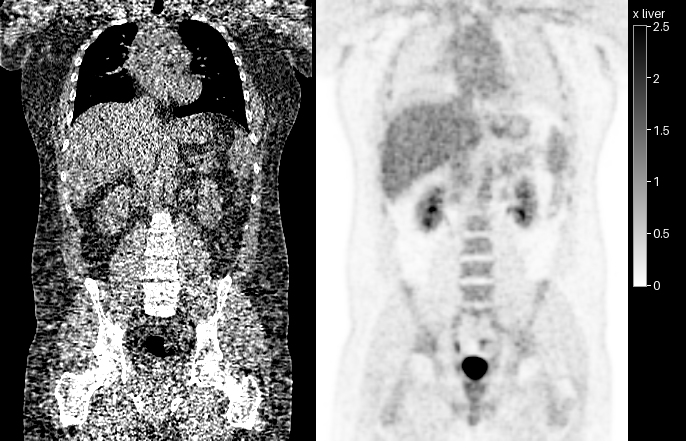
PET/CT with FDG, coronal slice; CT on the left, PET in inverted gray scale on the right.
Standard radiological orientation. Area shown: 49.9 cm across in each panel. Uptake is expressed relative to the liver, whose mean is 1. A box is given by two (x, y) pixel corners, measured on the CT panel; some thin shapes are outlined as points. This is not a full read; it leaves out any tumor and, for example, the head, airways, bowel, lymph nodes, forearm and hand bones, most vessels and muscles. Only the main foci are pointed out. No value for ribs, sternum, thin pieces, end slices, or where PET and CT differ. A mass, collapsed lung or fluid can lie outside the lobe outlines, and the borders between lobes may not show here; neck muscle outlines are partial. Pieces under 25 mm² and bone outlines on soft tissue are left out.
The plane lies in the middle of the trunk.
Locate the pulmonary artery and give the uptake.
At (141, 44)-(184, 62); mean uptake 0.9 times the liver's.
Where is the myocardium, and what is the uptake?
At (178, 79)-(199, 102); mean uptake 0.6 times the liver's.
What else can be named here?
Right gluteus medius: (54, 287)-(90, 376); mean uptake 0.3 times the liver's
Left atrium: (141, 66)-(182, 96); mean uptake 0.9 times the liver's
Right ilium and acetabulum: outline (88, 277) (93, 278) (97, 284) (99, 301) (103, 310) (115, 324) (121, 327) (121, 351) (126, 362) (125, 383) (120, 380) (119, 369) (115, 368) (114, 364) (107, 359) (96, 358) (94, 355) (99, 319) (93, 300) (84, 285) (85, 278); mean uptake 0.6 times the liver's
Right middle lobe: (77, 66)-(131, 91); mean uptake 0.3 times the liver's
Liver: (65, 104)-(164, 206); mean uptake on this slice 1.1 times the whole liver's mean
Right kidney: (97, 186)-(130, 235); mean uptake 1.3 times the liver's
Left ilium and acetabulum: outline (226, 275) (231, 278) (231, 283) (215, 325) (217, 346) (222, 358) (220, 364) (209, 364) (205, 367) (197, 368) (196, 377) (201, 378) (204, 384) (203, 386) (197, 386) (196, 384) (190, 386) (190, 369) (197, 348) (196, 324) (197, 322) (206, 321) (216, 307) (216, 302) (218, 301) (216, 287) (221, 278); mean uptake 0.6 times the liver's
Left gluteus minimus: (219, 331)-(237, 371); mean uptake 0.3 times the liver's
Pancreas: (193, 154)-(218, 175); mean uptake 0.6 times the liver's
Portal and splenic vein: (188, 158)-(196, 162)
Sacrum: (144, 305)-(176, 317); mean uptake 0.8 times the liver's
Left ribs: (192, 15)-(204, 20) and (216, 26)-(223, 31) and (228, 42)-(234, 49) and (235, 57)-(240, 65) and (240, 72)-(245, 80) and (244, 91)-(248, 100) and (246, 110)-(250, 121) and (250, 133)-(255, 143) and (254, 163)-(257, 172) and (251, 195)-(255, 203)
Stomach: (175, 120)-(212, 144); mean uptake 0.7 times the liver's
Left upper lobe: (180, 22)-(240, 91); mean uptake 0.3 times the liver's
Spleen: (229, 130)-(252, 179); mean uptake 0.8 times the liver's
Left kidney: (196, 180)-(221, 228); mean uptake 1.3 times the liver's
Left inferior pubic (ischiopubic) ramus: (171, 396)-(182, 411); mean uptake 0.6 times the liver's
Right inferior pubic (ischiopubic) ramus: (132, 396)-(142, 412); mean uptake 0.7 times the liver's
Left iliopsoas: (175, 214)-(215, 317); mean uptake 0.2 times the liver's
Right lower lobe: (72, 86)-(134, 124); mean uptake 0.4 times the liver's
Aorta: (163, 155)-(176, 206) and (152, 34)-(171, 46); mean uptake 0.9 times the liver's
Left humerus: (263, 0)-(272, 3)
Right upper lobe: (79, 25)-(135, 69); mean uptake 0.3 times the liver's
Left gluteus medius: (224, 286)-(268, 371); mean uptake 0.3 times the liver's
Right femur: (54, 356)-(116, 425); mean uptake 0.4 times the liver's
Left lower lobe: (173, 88)-(248, 131); mean uptake 0.2 times the liver's
Right iliopsoas: (98, 221)-(145, 323); mean uptake 0.2 times the liver's
Left femur: (199, 360)-(259, 428); mean uptake 0.4 times the liver's
Vertebrae (parts of four levels): (148, 214)-(173, 232) and (145, 237)-(176, 254) and (143, 261)-(178, 277) and (143, 283)-(179, 301); mean uptake 0.9 times the liver's
Inferior vena cava: (133, 148)-(153, 198) and (133, 98)-(155, 129); mean uptake 0.9 times the liver's
Right gluteus minimus: outline (92, 311) (95, 312) (97, 321) (97, 335) (93, 349) (81, 367) (69, 371) (77, 364) (82, 355); mean uptake 0.3 times the liver's
Left adrenal gland: (183, 168)-(192, 175)
Right ribs: (112, 19)-(125, 22) and (93, 29)-(100, 34) and (82, 42)-(88, 49) and (75, 59)-(81, 65) and (71, 73)-(76, 81) and (70, 89)-(75, 100) and (68, 113)-(72, 122) and (63, 139)-(67, 150) and (61, 171)-(64, 179) and (65, 204)-(69, 211)
On PET there is increased uptake at (202, 210)-(207, 217), in or next to the left kidney (peak uptake 2.4 times the liver's mean). On PET there is increased uptake at (110, 220)-(112, 225) and (112, 205)-(119, 211), in or next to the right kidney (brightest of these: peak over 2.5 x liver, where the scale ends).
Further areas of uptake in the abdomen or pelvis: (146, 357)-(170, 380); peak over 2.5 x liver, where the scale ends.